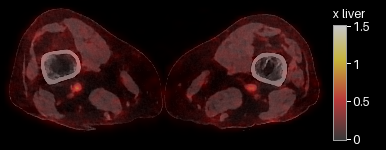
18F-FDG PET/CT, transverse slice; PET fused with CT.
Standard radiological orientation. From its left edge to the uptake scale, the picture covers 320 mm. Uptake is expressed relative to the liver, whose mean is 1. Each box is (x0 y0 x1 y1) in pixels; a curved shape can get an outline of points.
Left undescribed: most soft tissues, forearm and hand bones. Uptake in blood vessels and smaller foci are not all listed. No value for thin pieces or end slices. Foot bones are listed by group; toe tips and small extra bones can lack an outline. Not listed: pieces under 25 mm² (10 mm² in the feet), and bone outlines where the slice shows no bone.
The slice passes through the thighs.
The left femur is at (252 52 286 86), about 0.1 x liver. The right femur is at (41 49 80 83), about 0.1 x liver.